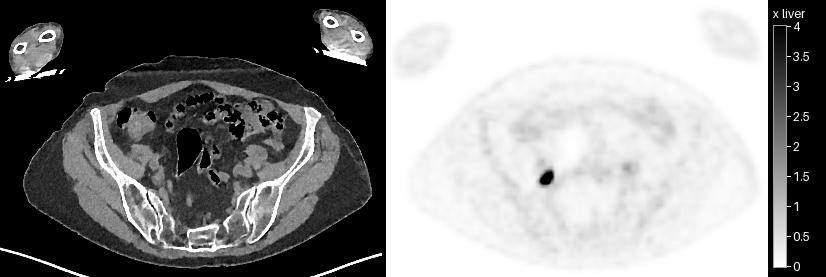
FDG PET/CT, axial view; CT on the left, PET in inverted gray scale on the right.
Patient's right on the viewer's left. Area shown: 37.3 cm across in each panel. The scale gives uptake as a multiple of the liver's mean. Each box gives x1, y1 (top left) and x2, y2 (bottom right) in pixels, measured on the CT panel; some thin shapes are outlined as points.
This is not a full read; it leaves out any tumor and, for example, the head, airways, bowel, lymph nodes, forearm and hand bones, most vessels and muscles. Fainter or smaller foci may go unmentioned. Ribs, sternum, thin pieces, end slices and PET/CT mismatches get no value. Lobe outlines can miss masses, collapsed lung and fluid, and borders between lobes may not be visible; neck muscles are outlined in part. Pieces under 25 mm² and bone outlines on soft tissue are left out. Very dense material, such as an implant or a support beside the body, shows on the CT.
The slice passes through the pelvis.
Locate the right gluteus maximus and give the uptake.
Outline 73,184 89,190 122,223 161,250 161,254 144,251 102,225 79,203; about 0.2 x liver.
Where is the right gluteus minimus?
Outline 85,121 90,124 92,151 114,183 105,180 82,151 81,133.
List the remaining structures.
Right iliac vein: x1=150 y1=158 x2=160 y2=169
Right iliopsoas muscle: x1=104 y1=130 x2=151 y2=177; about 0.2 x liver
Left iliopsoas muscle: outline 302,124 303,148 286,171 277,177 264,178 258,169 248,165 247,152 253,146 266,152 270,164 288,155 298,140; about 0.3 x liver
Right iliac bone: outline 91,109 98,109 104,144 113,162 141,184 155,211 158,228 152,240 146,239 128,219 116,180 97,160; about 0.5 x liver
Left gluteus medius: outline 325,132 332,135 337,144 337,157 331,172 317,186 296,198 288,209 279,212 282,196 293,179 318,160; about 0.2 x liver
Right gluteus medius: outline 75,130 80,135 81,155 92,171 117,193 120,209 68,174 64,141 68,133; about 0.2 x liver
Sacrum: outline 248,191 253,191 253,196 245,209 247,234 238,245 226,246 212,253 189,253 185,249 163,248 157,239 159,214 151,203 150,194 161,203 177,241 184,241 189,231 211,226 215,227 216,239 221,241 228,236 228,220 237,210 239,197; about 0.4 x liver
Left gluteus maximus: outline 312,195 317,196 314,208 298,225 274,242 258,246 287,213; about 0.2 x liver
Left iliac vein: x1=239 y1=166 x2=252 y2=177
Left gluteus minimus: x1=301 y1=155 x2=315 y2=171
Left iliac bone: outline 305,108 314,108 321,114 314,123 313,153 284,184 273,222 261,237 249,242 248,211 256,188 284,174 299,157 306,134; about 0.4 x liver
Right iliac artery: x1=152 y1=153 x2=158 y2=158
There is increased uptake outside the named organs at x1=153 y1=170 x2=167 y2=184 (peak above the display maximum of 4 x liver).